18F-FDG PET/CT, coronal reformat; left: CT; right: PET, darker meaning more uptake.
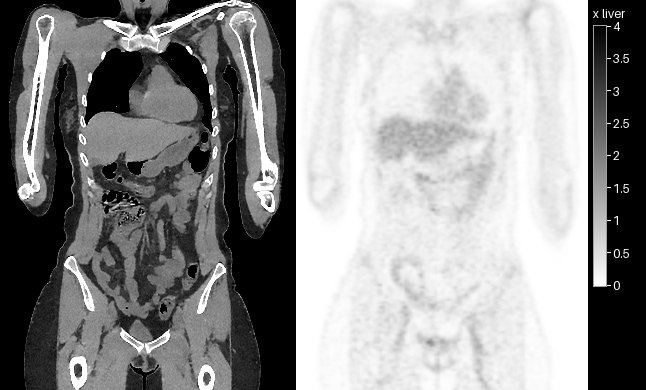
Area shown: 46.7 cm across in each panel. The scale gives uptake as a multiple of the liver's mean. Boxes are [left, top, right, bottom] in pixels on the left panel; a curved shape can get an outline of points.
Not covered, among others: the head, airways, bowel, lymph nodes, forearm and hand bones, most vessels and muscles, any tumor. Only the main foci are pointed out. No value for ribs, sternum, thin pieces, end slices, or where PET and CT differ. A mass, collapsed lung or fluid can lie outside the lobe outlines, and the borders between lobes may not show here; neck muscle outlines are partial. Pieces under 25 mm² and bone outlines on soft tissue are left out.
The plane lies in the front part of the trunk.
| Structure | Location | Uptake |
|---|---|---|
| urinary bladder | [130, 320, 152, 340] | peak uptake 1.1 times the liver's mean |
| gallbladder | [89, 157, 97, 164] | - |
| liver | [85, 111, 192, 163] | here 1.1 times the whole liver's mean |
| right middle lobe | [84, 81, 130, 120] | mean uptake 0.2 times the liver's |
| left upper lobe | outline 172,42 183,46 190,55 198,60 201,66 202,73 207,81 211,105 210,126 203,123 202,120 202,116 205,113 202,101 160,54 | mean uptake 0.2 times the liver's |
| right upper lobe | [92, 49, 141, 83] | mean uptake 0.2 times the liver's |
| stomach | outline 192,130 197,132 198,140 183,159 177,163 165,164 155,175 135,174 128,168 128,165 133,160 155,159 167,146 | mean uptake 0.4 times the liver's |
| myocardium | outline 175,85 184,86 193,92 197,110 190,120 178,118 169,106 168,92 | - |
| right atrium | [130, 90, 139, 105] | - |
| left ventricle | [175, 91, 193, 118] | mean uptake 0.7 times the liver's |
| right ventricle | [140, 66, 180, 121] | mean uptake 0.8 times the liver's |
| left external iliac or femoral artery | [177, 306, 180, 311] | - |
| right external iliac or femoral artery | [109, 302, 113, 309] | - |
| left external iliac or femoral vein | [173, 312, 182, 339] | - |
| right external iliac or femoral vein | [110, 310, 116, 328] | - |
| left gluteus medius | [210, 281, 227, 325] | mean uptake 0.3 times the liver's |
| right gluteus medius | [58, 279, 72, 328] | mean uptake 0.3 times the liver's |
| left gluteus minimus | [206, 285, 217, 314] | mean uptake 0.2 times the liver's |
| right gluteus minimus | [70, 272, 83, 311] | mean uptake 0.2 times the liver's |
| left iliopsoas | [178, 276, 209, 361] | mean uptake 0.4 times the liver's |
| right iliopsoas | [84, 276, 109, 355] | mean uptake 0.4 times the liver's |
| left ilium | outline 218,264 224,266 224,273 212,282 204,308 201,313 197,313 201,296 | mean uptake 0.5 times the liver's |
| left pubic bone | [145, 331, 168, 353] | mean uptake 0.7 times the liver's |
| right ilium | outline 70,256 75,260 78,273 85,282 93,309 88,309 84,303 82,287 77,276 69,268 65,268 65,260 | mean uptake 0.5 times the liver's |
| right pubic bone | outline 122,329 135,340 143,344 139,351 135,346 122,338 120,335 | mean uptake 1.1 times the liver's |
| left clavicle | outline 225,0 235,0 235,3 213,6 195,18 176,25 167,33 159,36 151,34 150,26 179,19 200,7 | mean uptake 0.6 times the liver's |
| right clavicle | [102, 19, 136, 36] | mean uptake 0.7 times the liver's |
| left femur | [198, 364, 213, 389] | mean uptake 0.2 times the liver's |
| right femur | [69, 355, 86, 389] | mean uptake 0.2 times the liver's |
| left humerus | outline 241,9 251,11 255,19 252,40 259,76 264,143 268,155 276,164 276,183 272,189 254,190 253,186 255,181 263,178 261,175 260,142 240,41 230,26 230,17 235,11 | mean uptake 0.2 times the liver's |
| right humerus | outline 43,14 52,15 55,25 47,41 47,58 45,59 36,139 33,146 33,170 39,186 37,190 31,193 31,180 23,156 23,137 31,104 32,77 37,63 39,44 35,22 37,17 | mean uptake 0.2 times the liver's |
| left scapula | [236, 0, 251, 9] and [217, 11, 223, 18] | - |
| sternum | [126, 34, 157, 50] | - |
| right ribs | [101, 52, 105, 59] and [88, 74, 91, 81] and [82, 96, 86, 105] and [81, 117, 85, 125] and [79, 134, 85, 144] and [81, 154, 87, 166] and [88, 179, 92, 185] | - |
| left ribs | [185, 46, 191, 54] and [201, 65, 205, 73] and [208, 85, 212, 94] and [211, 109, 215, 118] and [211, 126, 217, 136] and [213, 146, 216, 159] and [205, 175, 212, 183] | - |